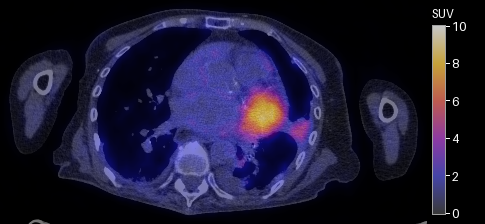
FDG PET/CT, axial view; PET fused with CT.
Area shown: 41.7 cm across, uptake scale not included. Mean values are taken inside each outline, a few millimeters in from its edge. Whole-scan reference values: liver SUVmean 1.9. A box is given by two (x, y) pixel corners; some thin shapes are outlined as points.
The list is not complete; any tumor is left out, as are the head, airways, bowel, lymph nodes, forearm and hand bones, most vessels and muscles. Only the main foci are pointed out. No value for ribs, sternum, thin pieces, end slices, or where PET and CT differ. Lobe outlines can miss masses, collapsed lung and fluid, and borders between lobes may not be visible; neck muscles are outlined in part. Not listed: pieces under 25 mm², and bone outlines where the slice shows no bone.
Chest.
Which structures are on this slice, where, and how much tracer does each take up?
Structures:
- Left lower lobe: (257, 141)-(292, 184)
- Right lower lobe: (106, 112)-(169, 176); SUVmean 0.7, well below the liver
- Right middle lobe: (97, 69)-(175, 137); SUVmean 0.5, well below the liver
- Left upper lobe: outline (245, 30) (258, 30) (275, 39) (287, 53) (289, 64) (304, 75) (309, 89) (301, 112) (296, 110) (274, 56) (263, 45) (240, 34); SUVmean 0.6, well below the liver
- Right upper lobe: (106, 27)-(210, 80); SUVmean 0.4, well below the liver
- Myocardium: (246, 94)-(277, 131); SUVmean 7.8, well above the liver
- Left atrium: (177, 92)-(241, 131); SUVmean 1.8, similar to the liver
- Right atrium: (177, 52)-(204, 85); SUVmean 1.9, similar to the liver
- Aorta: (203, 58)-(235, 91) and (211, 139)-(235, 163); SUVmean 1.7, similar to the liver
- Junction of the right ventricular outflow tract and the main pulmonary artery: (236, 53)-(269, 83); SUVmean 1.7, similar to the liver
- Left deep back muscles: (194, 195)-(226, 209); SUVmean 0.9
- Right deep back muscles: (154, 190)-(184, 206); SUVmean 1.0
- Left humerus: (379, 97)-(397, 122); SUVmean 0.4
- Right humerus: (33, 69)-(52, 94); SUVmean 0.4
- Sternum: (205, 16)-(233, 28)
- Vertebrae (parts of two levels): (176, 143)-(209, 175) and (176, 180)-(184, 188) and (199, 181)-(207, 189) and (174, 186)-(207, 205)
- Right ribs: (154, 23)-(166, 29) and (116, 47)-(129, 57) and (100, 69)-(109, 77) and (93, 86)-(101, 95) and (91, 109)-(96, 120) and (94, 133)-(99, 149) and (105, 169)-(121, 186)
- Left ribs: (268, 29)-(279, 40) and (294, 58)-(307, 72) and (311, 86)-(318, 97) and (314, 107)-(319, 118) and (308, 132)-(316, 145) and (296, 152)-(304, 169) and (208, 174)-(232, 198) and (262, 181)-(282, 199)
A focus of increased uptake lies in the chest, left of the midline, next to a left rib, at (289, 119)-(310, 142); peak SUV 4.7 in this picture.